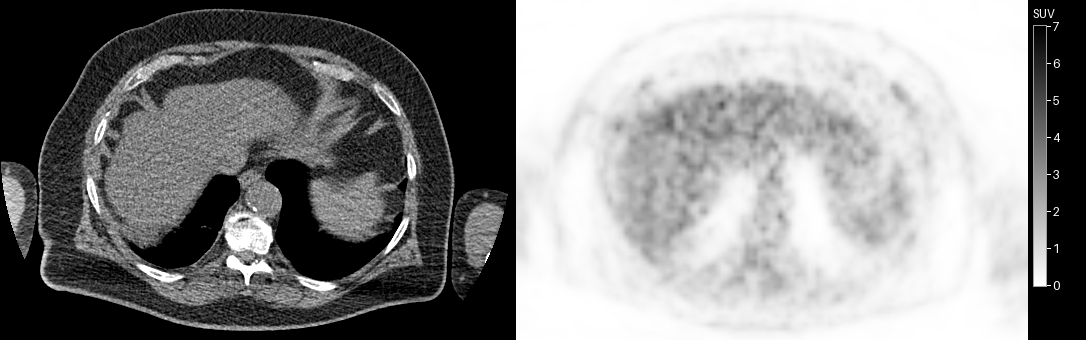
FDG PET/CT, transverse slice; CT on the left, PET in inverted gray scale on the right.
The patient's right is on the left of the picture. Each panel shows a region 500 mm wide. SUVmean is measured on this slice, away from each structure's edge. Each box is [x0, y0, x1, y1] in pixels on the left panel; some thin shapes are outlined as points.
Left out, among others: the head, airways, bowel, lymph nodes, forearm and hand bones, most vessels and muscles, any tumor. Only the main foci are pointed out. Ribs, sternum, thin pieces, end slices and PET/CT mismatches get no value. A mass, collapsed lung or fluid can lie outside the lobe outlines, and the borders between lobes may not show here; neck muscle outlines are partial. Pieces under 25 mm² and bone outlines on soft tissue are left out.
Lower chest and upper abdomen.
The liver is at [104, 78, 296, 240], mean SUV 2.5. Lower lobe of the left lung outline 288,161 296,161 307,169 307,198 315,234 336,245 335,238 348,243 367,243 393,232 384,248 364,265 339,277 315,279 298,271 277,240 283,195 266,178 268,169 and [394, 215, 400, 230] and [400, 181, 405, 188]: mean SUV 0.3, well below the liver. Lower lobe of the right lung outline 215,176 233,176 239,194 227,207 212,242 194,262 161,266 149,262 132,249 132,246 140,249 156,246 167,233 177,229 186,228 191,234 195,228 183,223: mean SUV 0.5, well below the liver. Spleen [311, 173, 382, 237]: mean SUV 1.5, below the liver. Aorta [246, 179, 282, 217]: mean SUV 1.2, below the liver. The IVC is at [212, 146, 247, 174], mean SUV 1.8, below the liver. Left paraspinal muscles [252, 275, 300, 305]: mean SUV 1.2. The right paraspinal muscles are at [178, 269, 240, 300], mean SUV 1.2. Vertebra, [226, 218, 271, 254] and outline 228,260 244,266 267,264 273,275 263,269 255,269 248,276 246,283 243,272 228,266, mean SUV 1.7. The right ribs are at [126, 73, 140, 88] and [95, 119, 105, 143] and [87, 179, 99, 212] and [140, 264, 182, 282]. The left ribs are at [378, 92, 399, 114] and [408, 155, 414, 178] and [385, 219, 407, 254] and [297, 276, 334, 289].